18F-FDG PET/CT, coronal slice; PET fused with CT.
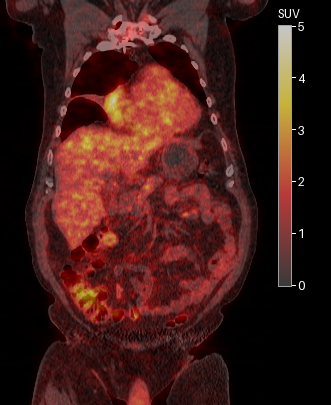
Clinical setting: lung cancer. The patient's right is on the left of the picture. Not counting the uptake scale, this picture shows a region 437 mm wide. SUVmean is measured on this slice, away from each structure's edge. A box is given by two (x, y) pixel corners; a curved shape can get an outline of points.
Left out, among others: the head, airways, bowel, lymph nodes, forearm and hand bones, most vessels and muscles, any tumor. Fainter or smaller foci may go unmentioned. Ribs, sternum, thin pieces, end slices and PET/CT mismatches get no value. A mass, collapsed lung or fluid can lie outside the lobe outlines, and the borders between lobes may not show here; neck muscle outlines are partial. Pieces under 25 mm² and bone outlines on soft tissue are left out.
The plane lies in the front part of the trunk.
[{"structure": "gallbladder", "location": "(108, 206)-(116, 213)"}, {"structure": "liver", "location": "(51, 126)-(168, 248)", "uptake": "SUVmean 2.0"}, {"structure": "right middle lobe", "location": "(61, 99)-(105, 138)", "uptake": "SUVmean 0.5, well below the liver"}, {"structure": "left upper lobe", "location": "outline (159, 43) (170, 43) (187, 54) (190, 65) (196, 71) (198, 83) (205, 97) (205, 104) (192, 93) (192, 90) (170, 68) (158, 63) (151, 55) (150, 47) (155, 47)", "uptake": "SUVmean 0.5, well below the liver"}, {"structure": "right upper lobe", "location": "(71, 51)-(136, 96) and (76, 97)-(83, 98)", "uptake": "SUVmean 0.5, well below the liver"}, {"structure": "pancreas", "location": "outline (150, 176) (161, 178) (161, 185) (156, 186) (147, 195) (139, 215) (135, 215) (133, 208) (138, 193)", "uptake": "SUVmean 1.6, below the liver"}, {"structure": "stomach", "location": "(162, 139)-(197, 179)", "uptake": "SUVmean 0.6, well below the liver"}, {"structure": "myocardium", "location": "(157, 88)-(200, 130)", "uptake": "SUVmean 2.4, above the liver"}, {"structure": "right atrium", "location": "(105, 90)-(126, 125)", "uptake": "SUVmean 3.7, above the liver"}, {"structure": "left ventricle", "location": "(168, 96)-(194, 125)", "uptake": "SUVmean 1.9, similar to the liver"}, {"structure": "right ventricle", "location": "(126, 67)-(177, 136)", "uptake": "SUVmean 2.1, similar to the liver"}, {"structure": "portal and splenic vein", "location": "(105, 169)-(117, 179)"}, {"structure": "left clavicle", "location": "(148, 15)-(154, 23)"}, {"structure": "right clavicle", "location": "(113, 15)-(121, 23)"}, {"structure": "sternum", "location": "(109, 21)-(153, 46)"}, {"structure": "right ribs", "location": "(96, 41)-(105, 50) and (84, 52)-(90, 59) and (73, 69)-(79, 76) and (65, 88)-(69, 96) and (61, 107)-(66, 115) and (56, 127)-(59, 136) and (48, 150)-(52, 164) and (46, 182)-(52, 186)"}, {"structure": "left ribs", "location": "(164, 36)-(174, 42) and (180, 45)-(187, 51) and (192, 62)-(196, 68) and (199, 79)-(204, 87) and (206, 97)-(210, 106) and (211, 114)-(215, 123) and (222, 139)-(226, 149) and (227, 165)-(232, 175)"}]